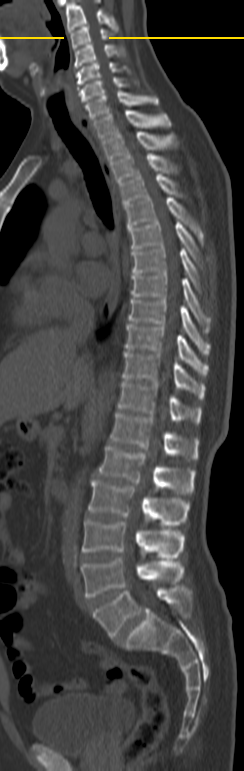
Sagittal CT along the spine; the yellow line, broken over the vertebra, marks the level of the next picture.
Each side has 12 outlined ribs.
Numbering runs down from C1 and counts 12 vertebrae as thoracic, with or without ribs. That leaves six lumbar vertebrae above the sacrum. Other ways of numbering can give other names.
Level: C3.
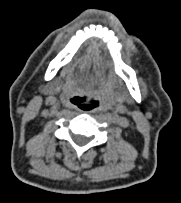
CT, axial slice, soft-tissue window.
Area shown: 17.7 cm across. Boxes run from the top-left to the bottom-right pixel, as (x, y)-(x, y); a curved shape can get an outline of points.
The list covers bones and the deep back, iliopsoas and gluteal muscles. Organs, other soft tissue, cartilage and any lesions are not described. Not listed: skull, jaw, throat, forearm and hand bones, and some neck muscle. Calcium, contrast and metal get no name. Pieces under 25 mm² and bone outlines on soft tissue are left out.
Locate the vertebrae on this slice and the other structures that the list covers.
C3 vertebra: (56, 114)-(106, 158)